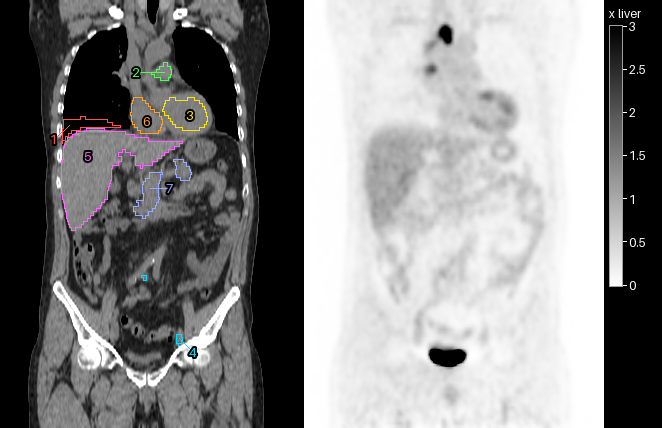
18F-FDG PET/CT, coronal reformat; left: CT; right: PET, darker meaning more uptake.
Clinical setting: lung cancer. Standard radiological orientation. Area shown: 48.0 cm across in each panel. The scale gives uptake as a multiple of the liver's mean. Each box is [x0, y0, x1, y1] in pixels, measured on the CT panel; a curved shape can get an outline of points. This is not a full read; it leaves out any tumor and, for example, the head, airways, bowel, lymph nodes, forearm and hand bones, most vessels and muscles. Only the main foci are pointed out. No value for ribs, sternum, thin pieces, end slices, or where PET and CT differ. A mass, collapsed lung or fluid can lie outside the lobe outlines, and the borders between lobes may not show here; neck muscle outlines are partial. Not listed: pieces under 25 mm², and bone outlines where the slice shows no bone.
The plane lies in the middle of the trunk.
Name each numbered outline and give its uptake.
1: right lower lobe, mean uptake 0.4 times the liver's
2: pulmonary artery, mean uptake 0.7 times the liver's
3: left ventricle, mean uptake 0.8 times the liver's
4: left iliac or femoral vein
5: liver, mean uptake on this slice 1.0 times the whole liver's mean
6: right atrium, mean uptake 0.6 times the liver's
7: pancreas, mean uptake 0.6 times the liver's
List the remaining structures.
Urinary bladder: [126, 353, 160, 365]; peak over 3 x liver, where the scale ends
Gallbladder: [109, 181, 119, 193]
Right middle lobe: [63, 87, 129, 127]; mean uptake 0.3 times the liver's
Left upper lobe: [173, 28, 237, 136]; mean uptake 0.2 times the liver's
Right upper lobe: [67, 28, 126, 90]; mean uptake 0.2 times the liver's
Stomach: [184, 137, 216, 165]; mean uptake 0.7 times the liver's
Left thyroid lobe: [159, 0, 169, 11]
Right thyroid lobe: [137, 0, 145, 11]
Myocardium: outline 181,91 195,91 196,94 202,94 209,103 213,121 211,127 205,133 200,133 199,136 177,136 176,133 170,133 168,128 165,127 163,116 167,116 171,124 175,128 181,128 182,131 199,131 200,128 204,128 207,124 208,116 203,103 199,99 195,99 194,96 187,96 186,99 176,99 174,94 180,94; mean uptake 0.9 times the liver's
Aorta: [145, 41, 170, 65] and [143, 75, 166, 105] and [152, 241, 166, 258]; mean uptake 0.7 times the liver's
Left common iliac artery: [152, 259, 159, 280]
Left external iliac artery: [178, 328, 182, 336]
Right iliac artery: outline 145,259 153,259 152,265 150,265 149,268 146,268 142,274 138,275 132,286 128,286 129,278 138,271 and [110, 309, 118, 324]
Right external iliac vein: [110, 325, 118, 343]
Inferior vena cava: [135, 131, 141, 136]
Portal and splenic vein: [161, 169, 174, 177] and [122, 162, 130, 171] and [145, 175, 148, 177]
Left gluteus medius: [233, 312, 241, 340]
Right gluteus medius: [42, 306, 58, 355]; mean uptake 0.3 times the liver's
Left gluteus minimus: [221, 306, 235, 349]; mean uptake 0.2 times the liver's
Right gluteus minimus: [57, 300, 71, 346]; mean uptake 0.3 times the liver's
Left iliopsoas: [184, 297, 224, 340] and [202, 362, 220, 390]; mean uptake 0.2 times the liver's
Right iliopsoas: [71, 291, 114, 340] and [74, 375, 90, 396]; mean uptake 0.3 times the liver's
Left ilium, acetabulum and pubic bone: outline 232,287 238,287 237,299 231,303 225,312 214,340 211,340 210,343 201,343 195,350 194,358 188,362 188,365 178,365 177,361 173,361 172,365 168,366 165,374 156,381 154,386 149,386 148,375 151,372 159,372 160,369 164,369 173,353 176,353 179,347 191,341 192,337 199,336 200,331 209,324 222,303 225,302; mean uptake 0.2 times the liver's
Right ilium, acetabulum and superior pubic ramus: outline 56,281 60,281 63,290 76,306 85,324 98,337 101,337 102,341 105,341 115,350 121,359 122,365 113,365 112,368 105,368 104,365 101,365 101,359 96,352 93,352 92,349 86,349 85,346 79,343 78,331 74,327 70,312 67,306 54,293 53,287; mean uptake 0.3 times the liver's
Right pubic bone: [127, 369, 145, 386]; mean uptake 0.4 times the liver's
Left clavicle: [174, 9, 186, 18]
Right clavicle: [110, 6, 121, 18]
Left femur: [194, 347, 209, 365]
Right femur: [78, 347, 100, 368]; mean uptake 0.2 times the liver's
Right ribs: [108, 25, 118, 30] and [88, 31, 95, 36] and [72, 47, 77, 55] and [65, 66, 69, 74] and [61, 84, 65, 93] and [59, 103, 62, 111] and [57, 125, 61, 136] and [57, 150, 60, 161] and [56, 178, 59, 186]
Left ribs: [182, 22, 193, 27] and [206, 28, 211, 33] and [222, 44, 227, 52] and [230, 62, 235, 71] and [235, 84, 239, 93] and [237, 106, 240, 115] and [238, 128, 243, 140] and [242, 156, 245, 168] and [243, 184, 248, 196]
Focal uptake in the chest, near the midline, at [132, 25, 148, 46]: peak over 3 x liver, where the scale ends. Focal uptake in the chest, right of the midline, at [122, 66, 131, 74]: peak uptake 2.1 times the liver's mean. Focal uptake in the chest, right of the midline, at [126, 44, 129, 46]: peak uptake 1.4 times the liver's mean.